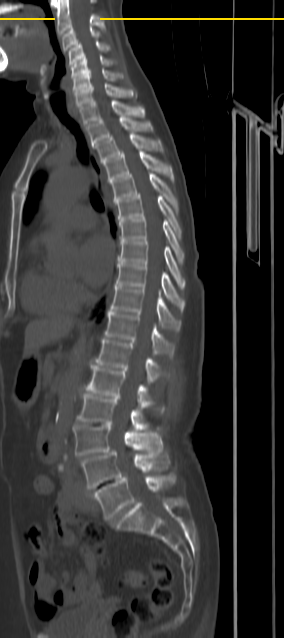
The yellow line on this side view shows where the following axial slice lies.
The line runs through the body of C2.
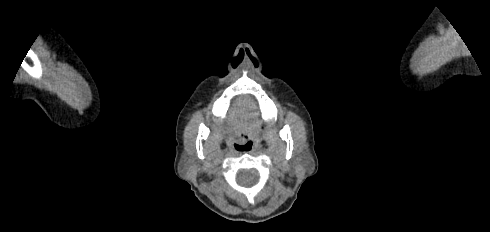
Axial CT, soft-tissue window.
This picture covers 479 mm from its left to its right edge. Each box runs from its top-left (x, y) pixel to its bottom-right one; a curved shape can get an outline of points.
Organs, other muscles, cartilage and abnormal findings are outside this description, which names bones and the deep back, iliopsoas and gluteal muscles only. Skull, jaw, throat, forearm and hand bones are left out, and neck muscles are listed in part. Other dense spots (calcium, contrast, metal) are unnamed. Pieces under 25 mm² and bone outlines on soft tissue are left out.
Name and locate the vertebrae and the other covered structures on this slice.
| Structure | Location |
|---|---|
| C2 vertebra | (222, 155) to (269, 202) |
| right humerus | (22, 51) to (41, 77) |